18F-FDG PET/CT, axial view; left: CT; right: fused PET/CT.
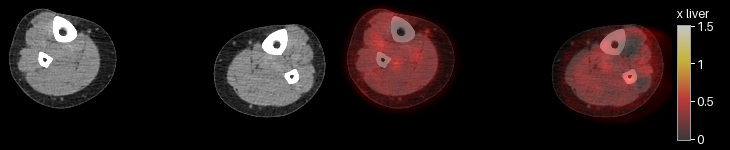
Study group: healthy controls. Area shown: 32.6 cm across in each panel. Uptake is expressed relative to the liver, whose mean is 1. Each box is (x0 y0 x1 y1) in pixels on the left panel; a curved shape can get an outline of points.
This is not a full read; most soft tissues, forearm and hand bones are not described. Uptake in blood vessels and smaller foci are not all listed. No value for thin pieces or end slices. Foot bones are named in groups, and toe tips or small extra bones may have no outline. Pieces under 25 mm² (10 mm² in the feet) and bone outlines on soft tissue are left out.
The slice passes through the lower legs.
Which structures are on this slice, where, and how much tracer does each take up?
| Structure | Location | Uptake |
|---|---|---|
| left fibula | (285 69 298 83) | - |
| right fibula | (38 52 51 67) | - |
| left tibia | (262 29 287 55) | mean uptake 0.3 times the liver's |
| right tibia | (52 16 76 43) | mean uptake 0.1 times the liver's |